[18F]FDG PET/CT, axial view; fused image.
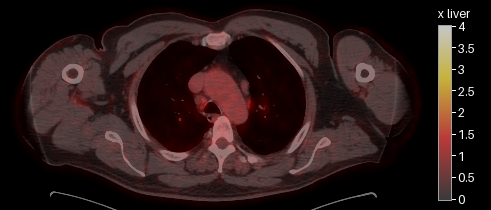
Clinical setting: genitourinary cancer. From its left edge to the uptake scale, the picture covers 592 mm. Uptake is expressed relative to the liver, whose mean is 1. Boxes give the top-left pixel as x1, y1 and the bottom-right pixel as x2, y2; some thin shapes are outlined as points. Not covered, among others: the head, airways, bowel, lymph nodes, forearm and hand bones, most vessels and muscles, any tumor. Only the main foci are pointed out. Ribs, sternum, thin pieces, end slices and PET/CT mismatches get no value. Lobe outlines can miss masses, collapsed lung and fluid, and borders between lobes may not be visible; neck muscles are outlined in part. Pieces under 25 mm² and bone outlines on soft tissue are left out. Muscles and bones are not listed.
Thoracic level.
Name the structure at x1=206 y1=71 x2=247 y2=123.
Aorta, mean uptake 0.9 times the liver's.
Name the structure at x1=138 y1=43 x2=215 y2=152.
Right upper lobe, mean uptake 0.2 times the liver's.
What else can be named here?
Left lower lobe: x1=237 y1=124 x2=293 y2=153; mean uptake 0.2 times the liver's
Left upper lobe: x1=230 y1=37 x2=304 y2=132; mean uptake 0.2 times the liver's